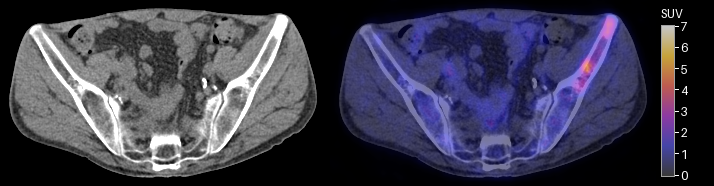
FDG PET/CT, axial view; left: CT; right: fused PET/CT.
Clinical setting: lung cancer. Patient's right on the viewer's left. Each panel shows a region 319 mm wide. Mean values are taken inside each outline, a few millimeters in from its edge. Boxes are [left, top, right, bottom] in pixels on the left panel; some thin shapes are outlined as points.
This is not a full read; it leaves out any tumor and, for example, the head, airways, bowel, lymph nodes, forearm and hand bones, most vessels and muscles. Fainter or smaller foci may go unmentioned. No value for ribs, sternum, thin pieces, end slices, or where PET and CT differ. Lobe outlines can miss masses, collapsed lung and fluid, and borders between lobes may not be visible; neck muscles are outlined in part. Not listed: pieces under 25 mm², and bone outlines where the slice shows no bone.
The slice passes through the pelvis.
Left iliac artery: [206, 45, 215, 52]. Left iliac vein at [203, 62, 215, 75]. Right iliac vein: [111, 60, 119, 72]. The left gluteus maximus is at outline 290,107 298,108 298,115 289,126 236,155 223,158 223,153 246,131, SUVmean 0.5. Right gluteus maximus outline 25,113 47,117 84,134 100,147 121,157 124,164 105,161 70,142 37,132 26,122: SUVmean 0.5. The left gluteus medius is at outline 296,43 304,57 301,92 289,104 246,122 287,72, SUVmean 0.6. The right gluteus medius is at outline 20,56 27,57 32,63 47,92 84,120 84,127 73,126 55,116 40,115 23,106 17,95, SUVmean 0.7. Left gluteus minimus outline 287,31 295,39 289,61 266,95 257,99 257,88 270,70: SUVmean 0.9. Right gluteus minimus outline 29,45 36,48 42,61 70,94 72,104 62,101 34,67 29,58: SUVmean 0.7. Left iliopsoas [214, 22, 272, 78]: SUVmean 0.8. Right iliopsoas, [54, 39, 112, 84], SUVmean 0.8. The left ilium is at outline 280,15 285,15 288,22 271,66 259,82 236,131 219,151 212,152 214,122 223,104 224,90 229,82 239,78 252,65, SUVmean 1.7 away from the focus. Right ilium, outline 34,24 41,26 81,79 107,96 119,136 117,146 111,151 95,134 71,93 52,71 29,32, SUVmean 1.2. Sacrum outline 215,96 220,96 220,104 214,116 209,151 202,158 187,158 176,169 164,167 155,171 150,161 137,163 121,154 118,122 109,99 119,107 117,118 134,149 145,152 154,136 167,135 176,135 180,146 191,150 200,141 197,125 206,115 207,101: SUVmean 0.9.
There is a focus of increased uptake in the left ilium (peak SUV 4.7 in this picture), at [255, 63, 259, 70].